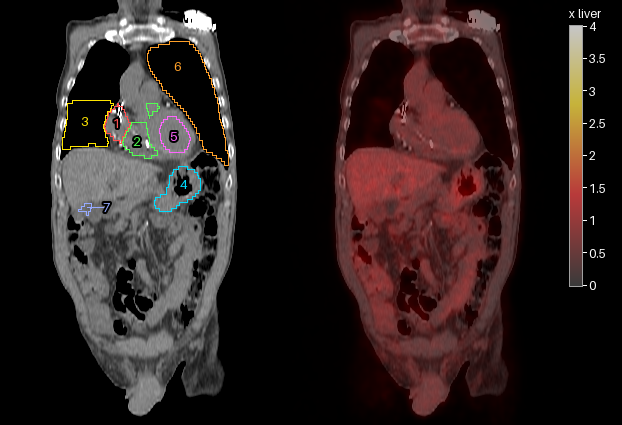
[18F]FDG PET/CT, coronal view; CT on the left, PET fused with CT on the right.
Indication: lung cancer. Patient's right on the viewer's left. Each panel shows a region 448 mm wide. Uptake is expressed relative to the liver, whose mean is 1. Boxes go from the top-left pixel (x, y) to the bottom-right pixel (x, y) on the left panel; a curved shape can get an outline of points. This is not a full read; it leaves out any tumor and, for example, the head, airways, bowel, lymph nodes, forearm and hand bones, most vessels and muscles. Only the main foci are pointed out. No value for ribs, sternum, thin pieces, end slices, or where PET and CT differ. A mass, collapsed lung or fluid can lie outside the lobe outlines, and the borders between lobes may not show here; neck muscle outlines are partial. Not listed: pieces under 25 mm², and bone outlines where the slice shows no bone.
The plane lies in the front part of the trunk.
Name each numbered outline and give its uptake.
1: right atrium, mean uptake 0.7 times the liver's
2: right ventricle, mean uptake 0.7 times the liver's
3: right middle lobe, mean uptake 0.3 times the liver's
4: stomach, mean uptake 0.9 times the liver's
5: left ventricle, mean uptake 0.7 times the liver's
6: left upper lobe, mean uptake 0.2 times the liver's
7: gallbladder
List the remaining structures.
Liver: (62, 147) to (160, 208); here 1.0 times the whole liver's mean
Right lower lobe: (62, 150) to (66, 155)
Right upper lobe: (68, 41) to (128, 102); mean uptake 0.2 times the liver's
Pancreas: outline (141, 187) (159, 187) (162, 193) (159, 196) (146, 196) (141, 202) (136, 202) (128, 212) (127, 218) (124, 219) (123, 230) (115, 230) (114, 225) (122, 218) (119, 211) (122, 200) (125, 200) (128, 194) (135, 194) (136, 191) (140, 191); mean uptake 0.6 times the liver's
Myocardium: (147, 109) to (195, 158); mean uptake 0.7 times the liver's
Aorta: (119, 62) to (142, 115); mean uptake 0.7 times the liver's
Portal and splenic vein: (111, 181) to (115, 183)
Pulmonary artery: (141, 81) to (159, 102); mean uptake 0.7 times the liver's
Left clavicle: (158, 19) to (162, 24)
Right clavicle: (120, 19) to (126, 27)
Sternum: (121, 25) to (160, 43)
Right ribs: (106, 31) to (113, 40) and (89, 41) to (94, 46) and (78, 59) to (83, 71) and (67, 78) to (74, 90) and (62, 97) to (66, 105) and (60, 119) to (64, 130) and (56, 147) to (60, 158) and (55, 175) to (61, 186)
Left ribs: (191, 37) to (196, 43) and (204, 59) to (209, 68) and (213, 78) to (218, 86) and (218, 97) to (223, 105) and (222, 116) to (227, 127) and (229, 144) to (233, 158) and (226, 175) to (231, 186)